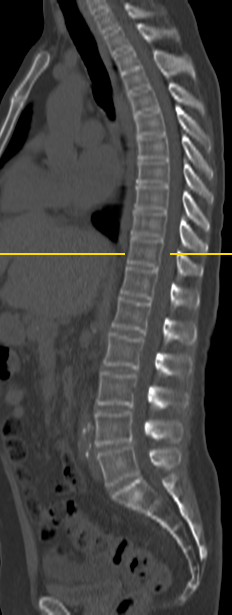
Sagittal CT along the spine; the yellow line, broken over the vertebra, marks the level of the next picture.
Level: T11.
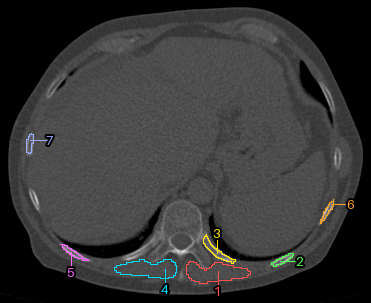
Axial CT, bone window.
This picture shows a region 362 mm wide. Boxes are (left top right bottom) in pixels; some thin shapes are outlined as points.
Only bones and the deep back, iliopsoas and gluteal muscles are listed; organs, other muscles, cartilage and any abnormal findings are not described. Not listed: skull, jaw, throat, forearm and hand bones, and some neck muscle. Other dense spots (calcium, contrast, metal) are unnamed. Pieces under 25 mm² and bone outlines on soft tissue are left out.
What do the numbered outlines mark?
1: left deep back muscles
2: left 10th rib
3: left 11th rib
4: right deep back muscles
5: right 10th rib
6: left 9th rib
7: right 8th rib
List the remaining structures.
T11 vertebra: (148 199 208 267)
Left 7th rib: (319 81 333 112)
Left 8th rib: (334 147 341 167)
Right 7th rib: (46 74 64 97)
Right 9th rib: (29 187 38 209)
Right 11th rib: (120 232 158 260)